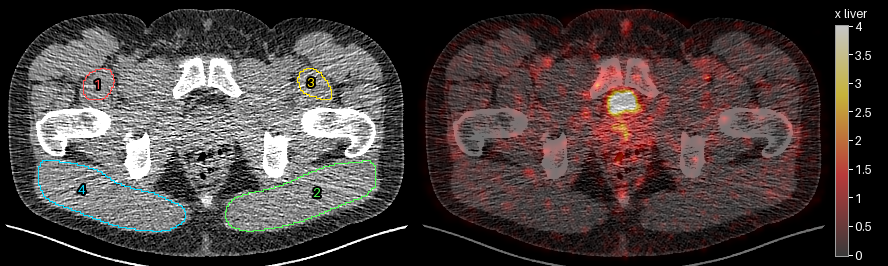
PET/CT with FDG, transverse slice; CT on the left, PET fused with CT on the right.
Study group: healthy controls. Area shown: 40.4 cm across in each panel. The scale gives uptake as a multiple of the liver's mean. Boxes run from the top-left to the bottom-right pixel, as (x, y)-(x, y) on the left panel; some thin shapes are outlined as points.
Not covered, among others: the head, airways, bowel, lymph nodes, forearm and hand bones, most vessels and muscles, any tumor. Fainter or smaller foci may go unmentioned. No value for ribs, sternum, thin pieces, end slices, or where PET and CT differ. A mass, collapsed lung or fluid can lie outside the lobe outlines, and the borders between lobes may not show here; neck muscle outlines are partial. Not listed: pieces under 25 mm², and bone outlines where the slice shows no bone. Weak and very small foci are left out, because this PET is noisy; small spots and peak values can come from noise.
Pelvic level.
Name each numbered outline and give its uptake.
1: right iliopsoas, mean uptake 0.2 times the liver's
2: left gluteus maximus, mean uptake 0.2 times the liver's
3: left iliopsoas, mean uptake 0.3 times the liver's
4: right gluteus maximus, mean uptake 0.2 times the liver's
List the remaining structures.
Left ischium: (263, 131)-(290, 178); mean uptake 0.3 times the liver's
Left pubic bone: (208, 59)-(241, 98); mean uptake 0.7 times the liver's
Right ischium: (125, 132)-(150, 179); mean uptake 0.3 times the liver's
Right pubic bone: (172, 57)-(204, 98); mean uptake 1.1 times the liver's
Coccyx or lowest sacrum: (202, 197)-(210, 205)
Left femur: (300, 107)-(375, 157); mean uptake 0.2 times the liver's
Right femur: (36, 107)-(112, 156); mean uptake 0.1 times the liver's
Further areas of uptake in the abdomen or pelvis: (190, 89)-(224, 117) and (201, 123)-(211, 138); brightest of these: peak above 4 times the liver's mean, the top of the scale.